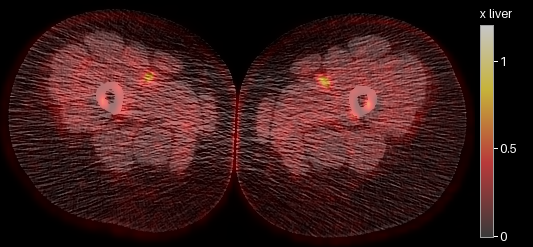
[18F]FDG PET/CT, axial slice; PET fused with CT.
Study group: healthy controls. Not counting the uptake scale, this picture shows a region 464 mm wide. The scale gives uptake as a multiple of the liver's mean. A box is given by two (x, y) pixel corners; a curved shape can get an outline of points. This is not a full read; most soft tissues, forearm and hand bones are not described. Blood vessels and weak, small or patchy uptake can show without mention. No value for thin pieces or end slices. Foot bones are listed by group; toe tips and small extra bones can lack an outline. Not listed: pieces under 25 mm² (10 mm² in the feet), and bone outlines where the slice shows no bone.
The slice passes through the thighs.
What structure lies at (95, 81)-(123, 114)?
Right femur, mean uptake 0.3 times the liver's.
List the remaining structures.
Left femur: (348, 85)-(377, 116); mean uptake 0.3 times the liver's